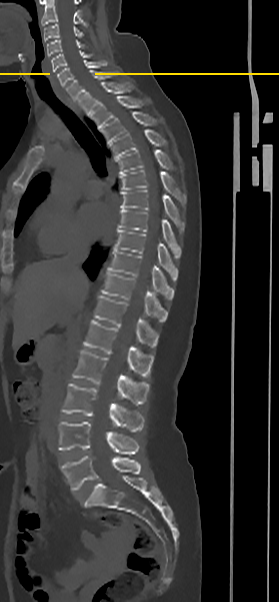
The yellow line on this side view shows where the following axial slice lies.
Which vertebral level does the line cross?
The line crosses the C6 vertebral body.
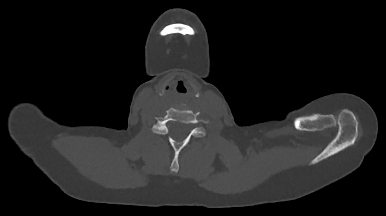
CT, axial slice, bone window.
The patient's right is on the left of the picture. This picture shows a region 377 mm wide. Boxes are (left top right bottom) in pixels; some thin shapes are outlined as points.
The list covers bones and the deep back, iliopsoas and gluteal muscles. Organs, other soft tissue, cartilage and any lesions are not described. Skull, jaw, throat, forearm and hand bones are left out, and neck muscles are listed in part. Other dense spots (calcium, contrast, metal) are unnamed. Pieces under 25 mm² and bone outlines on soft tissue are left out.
The C6 vertebra is at (154 107 201 123) and (153 129 165 134). Part of C7: outline 199,127 205,130 204,136 192,138 192,142 179,154 178,169 171,171 174,152 166,137 169,135 174,143 182,143 194,129 and (153 126 167 131). The left clavicle is at (292 114 336 129). Left scapula at outline 345,109 357,120 353,145 308,165 339,136 337,117. Left deep back muscles (part): (181 147 209 175). Right deep back muscles (part): (144 144 168 169).